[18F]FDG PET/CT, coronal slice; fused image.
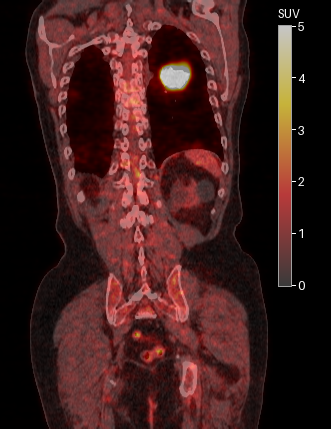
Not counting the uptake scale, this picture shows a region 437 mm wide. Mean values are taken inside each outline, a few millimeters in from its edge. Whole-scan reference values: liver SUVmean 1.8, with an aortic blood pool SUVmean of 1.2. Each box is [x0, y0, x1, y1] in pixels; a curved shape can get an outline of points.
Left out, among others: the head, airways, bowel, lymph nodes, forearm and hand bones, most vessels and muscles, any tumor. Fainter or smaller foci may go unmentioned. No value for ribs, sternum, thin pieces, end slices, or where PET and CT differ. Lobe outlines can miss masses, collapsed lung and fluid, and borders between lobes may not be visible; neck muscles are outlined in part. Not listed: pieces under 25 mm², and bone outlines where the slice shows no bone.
The plane lies in the back part of the trunk.
[{"structure": "left kidney", "location": "[172, 182, 198, 205]"}, {"structure": "lower lobe of the left lung", "location": "[147, 52, 222, 166]", "uptake": "mean SUV 0.4, well below the liver"}, {"structure": "lower lobe of the right lung", "location": "[67, 62, 113, 173]", "uptake": "mean SUV 0.4, well below the liver"}, {"structure": "upper lobe of the left lung", "location": "[150, 26, 203, 68]", "uptake": "mean SUV 0.4, well below the liver"}, {"structure": "upper lobe of the right lung", "location": "[75, 49, 100, 70]"}, {"structure": "spleen", "location": "[185, 150, 218, 175]", "uptake": "mean SUV 1.6, similar to the liver"}, {"structure": "left paraspinal muscles", "location": "[145, 202, 179, 289] and [131, 0, 151, 31]", "uptake": "mean SUV 1.0"}, {"structure": "right paraspinal muscles", "location": "[93, 206, 138, 293] and [105, 7, 125, 33]", "uptake": "mean SUV 0.9"}, {"structure": "left gluteus maximus", "location": "[201, 287, 247, 372] and [211, 380, 242, 428]", "uptake": "mean SUV 0.8"}, {"structure": "right gluteus maximus", "location": "[57, 281, 111, 428]", "uptake": "mean SUV 0.7"}, {"structure": "left gluteus medius", "location": "[182, 270, 200, 301]"}, {"structure": "left iliac bone", "location": "[166, 264, 188, 321]", "uptake": "mean SUV 1.8"}, {"structure": "left ischium", "location": "[180, 362, 195, 396]", "uptake": "mean SUV 1.2"}, {"structure": "right iliac bone", "location": "[105, 274, 121, 323]", "uptake": "mean SUV 1.6"}, {"structure": "sacrum", "location": "outline 143,283 146,283 150,294 156,294 159,298 163,298 168,305 176,307 177,319 168,316 154,302 150,301 144,293 139,302 148,305 155,317 135,317 139,308 135,304 128,309 124,321 114,325 112,322 114,321 115,311 123,303 127,303", "uptake": "mean SUV 1.4"}, {"structure": "left clavicle", "location": "[186, 0, 191, 1]"}, {"structure": "left scapula", "location": "outline 192,0 212,0 212,8 218,17 218,27 223,41 227,71 227,95 224,100 221,96 226,87 225,64 219,32 212,21 197,16 192,12", "uptake": "mean SUV 0.8"}, {"structure": "right scapula", "location": "outline 40,17 45,36 51,43 56,43 57,45 60,43 61,45 71,34 74,36 74,38 62,44 61,48 53,48 51,51 55,87 53,87 51,80 51,58 48,45 38,35"}, {"structure": "vertebrae (parts of 17 levels)", "location": "[126, 6, 130, 16] and [127, 21, 132, 27] and [143, 21, 150, 29] and [123, 26, 134, 36] and [107, 34, 144, 48] and [131, 45, 137, 57] and [111, 47, 123, 55] and [117, 62, 121, 76] and [131, 64, 137, 76] and [118, 79, 126, 93] and [131, 79, 140, 91] and [120, 94, 128, 108] and [131, 94, 142, 106] and [122, 109, 128, 119] and [133, 109, 143, 121] and [122, 124, 127, 134] and [136, 124, 142, 134] and [122, 137, 128, 149] and [139, 139, 144, 149] and [119, 152, 130, 169] and [139, 154, 146, 168] and outline 123,172 127,174 128,183 132,184 130,203 127,203 128,189 126,186 112,186 112,182 118,182 121,179 and [136, 172, 153, 203] and [121, 191, 125, 205] and [144, 191, 147, 203] and [157, 200, 160, 205] and [127, 204, 144, 226] and [147, 215, 152, 222] and [120, 219, 125, 226] and [134, 227, 142, 243] and [138, 247, 143, 265] and [141, 266, 146, 280]", "uptake": "mean SUV 1.5"}, {"structure": "right ribs", "location": "outline 99,36 106,36 108,42 106,44 105,42 89,44 85,48 75,51 70,55 70,51 73,47 85,45 and [101, 47, 110, 53] and [110, 58, 115, 68] and [63, 62, 73, 72] and [113, 73, 117, 85] and [61, 77, 69, 87] and [115, 90, 119, 100] and [58, 92, 67, 102] and [59, 105, 64, 117] and [116, 105, 121, 115] and [115, 120, 121, 128] and [60, 124, 66, 136] and [115, 141, 120, 147] and [65, 146, 70, 156] and [109, 161, 117, 173] and [68, 167, 74, 177] and [78, 191, 83, 199]"}, {"structure": "left ribs", "location": "[150, 22, 160, 29] and [186, 32, 198, 42] and [145, 36, 150, 42] and [139, 49, 146, 57] and [200, 51, 208, 59] and [136, 60, 141, 72] and [205, 66, 212, 74] and [138, 75, 141, 83] and [206, 81, 215, 89] and [140, 90, 143, 98] and [208, 96, 217, 106] and [142, 105, 145, 113] and [214, 112, 221, 125] and [143, 118, 147, 126] and [220, 137, 226, 147] and [145, 139, 150, 147] and [220, 161, 226, 171] and [148, 161, 154, 168] and [218, 187, 223, 196] and [211, 208, 213, 213]"}]
Focal uptake in the left lung field, in or next to the lower lobe of the left lung, at [159, 62, 190, 91]: peak above the display maximum of SUV 5.